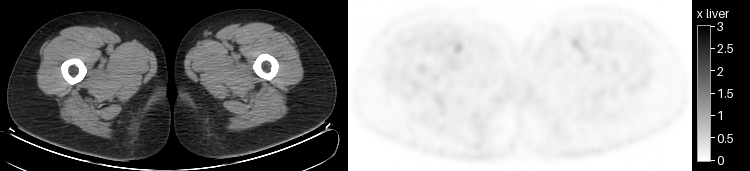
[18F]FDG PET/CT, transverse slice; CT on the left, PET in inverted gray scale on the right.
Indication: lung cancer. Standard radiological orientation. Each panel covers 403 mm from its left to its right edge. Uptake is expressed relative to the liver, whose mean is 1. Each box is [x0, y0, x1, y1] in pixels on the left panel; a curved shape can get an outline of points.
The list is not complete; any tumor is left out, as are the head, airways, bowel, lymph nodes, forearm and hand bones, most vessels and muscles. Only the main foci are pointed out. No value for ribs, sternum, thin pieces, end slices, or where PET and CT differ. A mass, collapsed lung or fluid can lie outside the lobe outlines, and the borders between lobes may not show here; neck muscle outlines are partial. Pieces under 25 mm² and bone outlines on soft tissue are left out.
Upper thighs.
| Structure | Location | Uptake |
|---|---|---|
| left gluteus maximus | [233, 89, 283, 128] | mean uptake 0.2 times the liver's |
| right gluteus maximus | [63, 97, 108, 134] | mean uptake 0.2 times the liver's |
| left femur | [253, 54, 278, 79] | mean uptake 0.2 times the liver's |
| right femur | [61, 58, 86, 84] | mean uptake 0.3 times the liver's |